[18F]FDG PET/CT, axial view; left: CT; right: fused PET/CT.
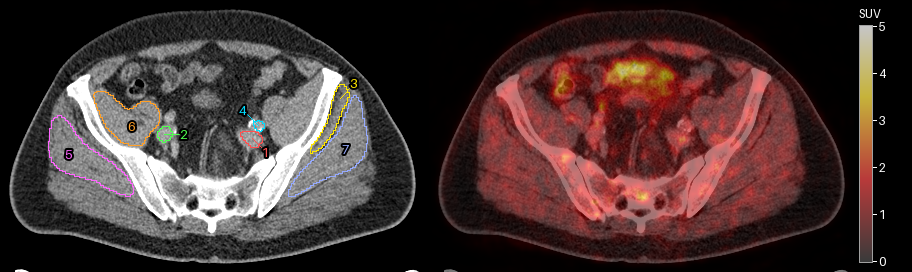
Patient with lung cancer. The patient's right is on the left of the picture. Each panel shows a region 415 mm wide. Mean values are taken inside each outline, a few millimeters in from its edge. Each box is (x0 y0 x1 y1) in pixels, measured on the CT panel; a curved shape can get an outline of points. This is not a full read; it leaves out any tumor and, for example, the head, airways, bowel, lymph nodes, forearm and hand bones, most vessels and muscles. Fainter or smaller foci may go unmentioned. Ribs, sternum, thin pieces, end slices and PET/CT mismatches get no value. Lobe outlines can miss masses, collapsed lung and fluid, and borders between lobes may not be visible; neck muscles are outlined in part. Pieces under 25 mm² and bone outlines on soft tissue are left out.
Pelvic level.
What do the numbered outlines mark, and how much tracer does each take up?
1: left iliac vein, mean SUV 2.0
2: right iliac vein
3: left gluteus minimus, mean SUV 1.0
4: left iliac artery
5: right gluteus medius, mean SUV 1.0
6: right iliopsoas muscle, mean SUV 1.0
7: left gluteus medius, mean SUV 1.0
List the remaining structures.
Right iliac artery: (163 112 173 123)
Left paraspinal muscles: (220 218 242 233); mean SUV 0.9
Right paraspinal muscles: (180 215 205 233); mean SUV 0.6
Left gluteus maximus: (260 175 369 236); mean SUV 0.9
Right gluteus maximus: outline 51,174 79,181 124,201 155,218 161,231 145,233 71,207 49,188; mean SUV 0.9
Right gluteus minimus: outline 68,100 76,104 88,130 105,151 94,147 80,136 66,108; mean SUV 0.9
Left iliopsoas muscle: (262 74 324 143); mean SUV 1.0
Left iliac bone: outline 324,68 342,76 332,94 325,126 300,157 276,204 265,215 258,216 261,188 274,170 275,157 306,130 312,119 324,86; mean SUV 1.4
Right iliac bone: outline 85,74 88,74 88,93 102,126 118,142 144,154 145,164 171,218 158,218 149,210 123,163 89,130 82,108 66,89; mean SUV 1.4
Sacrum: (148 159 273 232); mean SUV 1.4